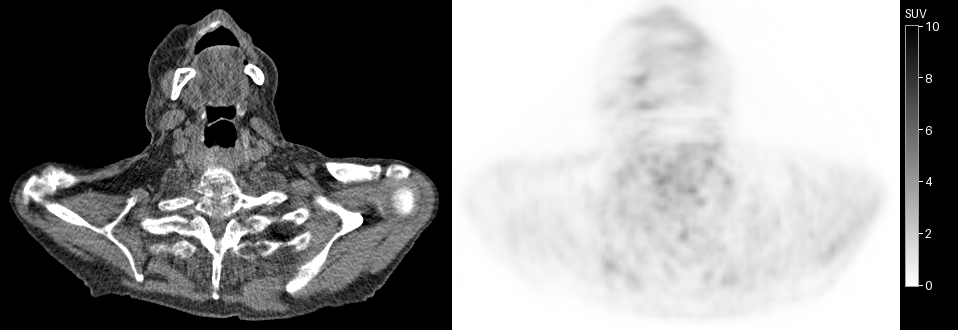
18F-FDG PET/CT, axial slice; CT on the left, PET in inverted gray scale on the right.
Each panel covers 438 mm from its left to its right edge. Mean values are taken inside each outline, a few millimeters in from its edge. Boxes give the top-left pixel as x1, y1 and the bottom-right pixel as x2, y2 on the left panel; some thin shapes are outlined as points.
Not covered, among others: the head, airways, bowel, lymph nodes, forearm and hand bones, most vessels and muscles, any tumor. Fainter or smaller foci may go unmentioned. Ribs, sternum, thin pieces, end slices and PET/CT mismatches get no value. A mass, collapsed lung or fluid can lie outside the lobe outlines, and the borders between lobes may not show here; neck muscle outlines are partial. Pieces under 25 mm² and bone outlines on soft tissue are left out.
Level of the thoracic inlet.
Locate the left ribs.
At x1=245 y1=192 x2=285 y2=207 and x1=283 y1=209 x2=307 y2=223 and x1=245 y1=216 x2=271 y2=229 and x1=288 y1=233 x2=308 y2=249 and x1=259 y1=241 x2=282 y2=254.
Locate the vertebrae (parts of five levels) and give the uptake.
At x1=205 y1=169 x2=228 y2=176 and x1=197 y1=173 x2=239 y2=197 and x1=195 y1=195 x2=239 y2=214 and x1=177 y1=217 x2=214 y2=251 and x1=220 y1=220 x2=250 y2=251 and x1=180 y1=241 x2=194 y2=256 and x1=234 y1=243 x2=254 y2=259 and x1=212 y1=255 x2=221 y2=297; SUVmean about 2.4.
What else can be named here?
Left clavicle: x1=326 y1=162 x2=380 y2=181; SUVmean about 0.8
Right scapula: outline 47,172 51,172 56,187 53,193 45,193 43,199 62,204 95,227 114,224 111,232 130,253 135,270 141,276 139,280 128,257 112,240 59,217 26,195 28,180 33,176 40,178; SUVmean about 0.7
Left deep back muscles: x1=223 y1=255 x2=253 y2=292; SUVmean about 0.8
Left scapula: outline 328,203 362,212 363,221 336,237 319,271 301,289 291,292 288,285 298,268 317,255 341,226 339,217 326,205 and x1=386 y1=166 x2=408 y2=183; SUVmean about 0.9
Right deep back muscles: x1=179 y1=247 x2=210 y2=291; SUVmean about 1.0
Right clavicle: x1=52 y1=170 x2=76 y2=184
Right ribs: x1=158 y1=198 x2=187 y2=209 and x1=143 y1=216 x2=183 y2=232
Left humerus: x1=390 y1=182 x2=414 y2=214; SUVmean about 1.0
Focal uptake at the level of the lower neck, over 4 cm in front of the spine, at x1=182 y1=75 x2=194 y2=85: peak SUV 3.5 in this picture. A focus of increased uptake lies at the level of the lower neck, near the midline, next to the spine, at x1=213 y1=163 x2=226 y2=169; peak SUV 3.3 in this picture. A focus of increased uptake lies at the level of the lower neck, left of the midline, at x1=253 y1=159 x2=260 y2=168; peak SUV 3.2 in this picture. Focal uptake at the level of the lower neck, over 4 cm in front of the spine, at x1=188 y1=102 x2=198 y2=108: peak SUV 3.1 in this picture. There is a focus of increased uptake at the level of the lower neck, near the midline (peak SUV 2.9 in this picture), at x1=229 y1=153 x2=235 y2=159. At the edge of a vertebra, degenerative change or muscle can take up FDG; infection, inflammation or a tumor can look the same.